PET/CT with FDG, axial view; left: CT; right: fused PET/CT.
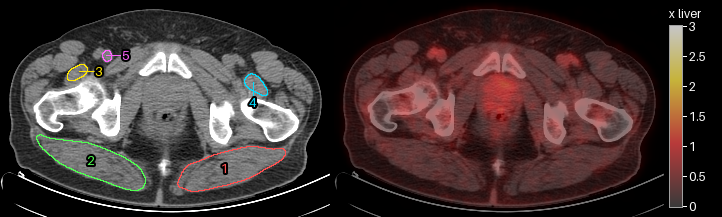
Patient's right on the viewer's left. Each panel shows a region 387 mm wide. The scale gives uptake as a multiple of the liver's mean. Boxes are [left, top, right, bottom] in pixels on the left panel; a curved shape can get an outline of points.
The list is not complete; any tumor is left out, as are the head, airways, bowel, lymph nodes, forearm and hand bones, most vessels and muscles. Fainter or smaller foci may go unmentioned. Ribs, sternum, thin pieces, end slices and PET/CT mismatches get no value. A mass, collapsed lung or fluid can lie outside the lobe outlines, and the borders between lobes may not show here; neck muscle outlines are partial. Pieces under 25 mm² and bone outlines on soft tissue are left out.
Pelvis.
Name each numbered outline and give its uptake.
1: left gluteus maximus, about 0.3 x liver
2: right gluteus maximus, about 0.3 x liver
3: right iliopsoas muscle, about 0.5 x liver
4: left iliopsoas muscle, about 0.3 x liver
5: right femoral vein
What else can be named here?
Right femoral artery: [93, 49, 102, 58]
Left femoral vein: [224, 56, 231, 64]
Left ischium: [209, 103, 232, 144]; about 0.5 x liver
Left pubis: [168, 53, 190, 77]; about 0.6 x liver
Right acetabulum and ischium: [92, 93, 119, 136]; about 0.6 x liver
Right pubis: [139, 52, 165, 75]
Coccyx or lowest sacrum: [160, 161, 166, 173]
Left femur: [239, 96, 298, 141]; about 0.4 x liver
Right femur: [34, 79, 106, 131]; about 0.5 x liver